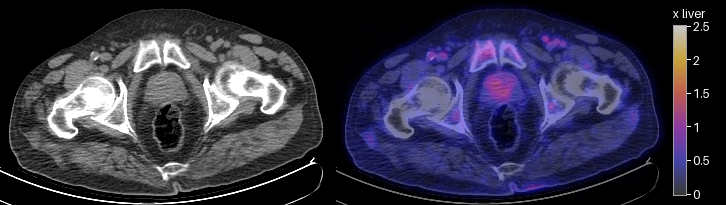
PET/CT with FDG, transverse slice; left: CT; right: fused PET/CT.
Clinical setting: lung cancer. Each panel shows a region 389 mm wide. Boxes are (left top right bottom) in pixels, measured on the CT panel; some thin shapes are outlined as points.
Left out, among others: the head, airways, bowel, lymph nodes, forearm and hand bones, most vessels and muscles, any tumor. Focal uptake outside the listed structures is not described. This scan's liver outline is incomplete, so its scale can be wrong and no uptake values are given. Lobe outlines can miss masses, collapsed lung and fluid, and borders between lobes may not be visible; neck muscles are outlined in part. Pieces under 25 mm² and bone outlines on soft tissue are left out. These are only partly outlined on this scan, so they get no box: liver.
Pelvic level.
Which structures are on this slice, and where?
Structures:
- Left femoral artery: (223 42 229 46)
- Right femoral artery: (91 52 98 59)
- Left femoral vein: (210 43 218 49)
- Right femoral vein: (100 53 110 60)
- Left gluteus maximus: (194 110 300 176)
- Right gluteus maximus: (36 138 154 184)
- Left iliopsoas: (230 45 261 70)
- Right iliopsoas: (66 60 94 82)
- Left hip bone around the acetabulum: (203 79 238 131)
- Left pubic bone: (163 41 189 68)
- Right hip bone around the acetabulum: (93 79 133 134)
- Right pubic bone: (133 41 160 72)
- Sacrum: (157 163 187 179)
- Left femur: (215 64 285 113)
- Right femur: (48 76 114 138)